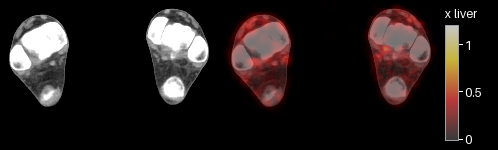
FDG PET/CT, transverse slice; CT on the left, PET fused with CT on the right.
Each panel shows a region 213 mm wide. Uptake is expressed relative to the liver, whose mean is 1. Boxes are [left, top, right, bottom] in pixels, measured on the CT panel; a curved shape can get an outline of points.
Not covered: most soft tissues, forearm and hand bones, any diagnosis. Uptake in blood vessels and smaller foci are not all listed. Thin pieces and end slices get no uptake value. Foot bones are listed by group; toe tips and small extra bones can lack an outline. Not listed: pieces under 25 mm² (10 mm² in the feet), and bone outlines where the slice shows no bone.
The slice passes through the ankles or feet.
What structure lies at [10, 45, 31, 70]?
Right fibula, mean uptake 0.1 times the liver's.
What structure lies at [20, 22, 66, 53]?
Right tibia, mean uptake 0.1 times the liver's.
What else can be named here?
Left fibula: [186, 36, 207, 62]; mean uptake 0.1 times the liver's
Right tarsal bones: [20, 34, 51, 62] and [44, 91, 53, 99]
Left tarsal bones: [160, 21, 196, 58] and [163, 77, 182, 97]; mean uptake 0.1 times the liver's
Left tibia: [148, 17, 169, 44] and [177, 23, 190, 28]; mean uptake 0.1 times the liver's